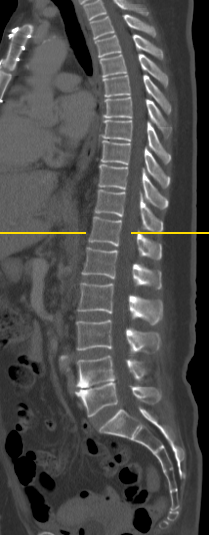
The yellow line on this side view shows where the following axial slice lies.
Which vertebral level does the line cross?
Level: T12.
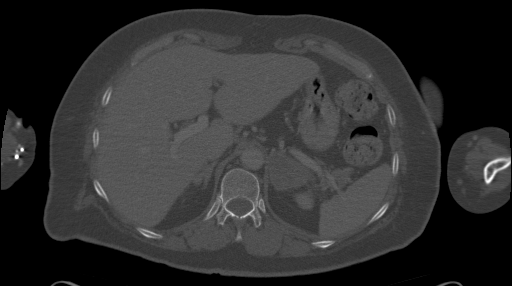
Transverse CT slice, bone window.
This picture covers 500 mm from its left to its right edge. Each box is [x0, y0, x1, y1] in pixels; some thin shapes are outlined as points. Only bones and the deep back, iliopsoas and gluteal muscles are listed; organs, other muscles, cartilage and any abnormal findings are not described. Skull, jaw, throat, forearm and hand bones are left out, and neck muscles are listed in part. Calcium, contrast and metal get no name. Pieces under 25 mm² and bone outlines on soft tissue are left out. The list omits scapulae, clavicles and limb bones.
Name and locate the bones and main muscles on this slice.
T12 vertebra at [217, 168, 260, 227]. The left 8th rib is at [388, 105, 394, 125]. Left 9th rib: [392, 152, 397, 174]. Left 10th rib: [368, 203, 388, 224]. Left 11th rib: [312, 240, 334, 247]. The left 12th rib is at [258, 200, 264, 211]. Right 8th rib at [103, 88, 111, 105]. Right 9th rib at [94, 129, 97, 147]. The right 10th rib is at [94, 180, 108, 201]. Right 11th rib: [137, 228, 162, 237]. Right 12th rib at [204, 200, 219, 219]. The left deep back muscles are at [244, 225, 305, 254]. The right deep back muscles are at [171, 223, 233, 247].